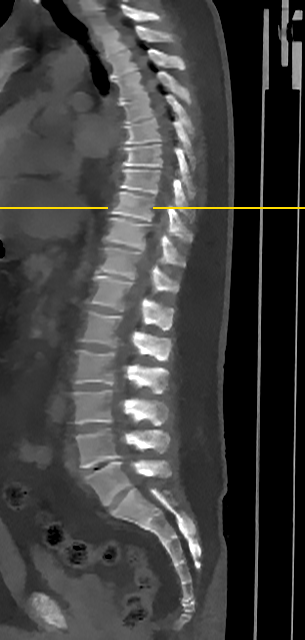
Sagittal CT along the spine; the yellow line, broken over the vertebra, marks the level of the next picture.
The line runs through the body of T9.
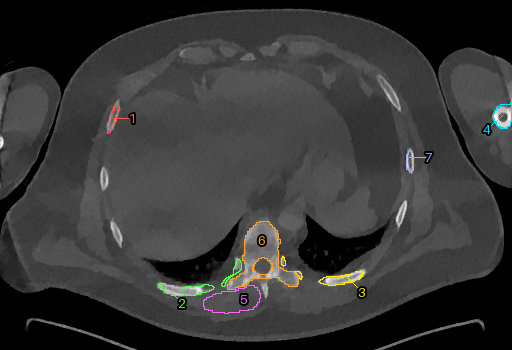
Transverse CT slice, bone window.
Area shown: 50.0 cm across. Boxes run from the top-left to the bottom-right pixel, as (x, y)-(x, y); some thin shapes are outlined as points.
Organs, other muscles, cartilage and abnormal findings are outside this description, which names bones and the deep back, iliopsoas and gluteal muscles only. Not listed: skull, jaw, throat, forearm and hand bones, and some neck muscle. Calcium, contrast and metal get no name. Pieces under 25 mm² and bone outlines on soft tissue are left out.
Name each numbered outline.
1: right 6th rib
2: right 9th rib
3: left 9th rib
4: left humerus
5: right deep back muscles
6: T9 vertebra
7: left 7th rib
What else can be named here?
Part of T8: (262, 284)-(268, 297)
Left 6th rib: (378, 76)-(400, 113)
Left 8th rib: (395, 200)-(405, 230)
Right 7th rib: (100, 168)-(108, 190)
Right 8th rib: (111, 220)-(122, 247)
Sternum: (242, 54)-(254, 60)
Left deep back muscles: (271, 283)-(333, 309)